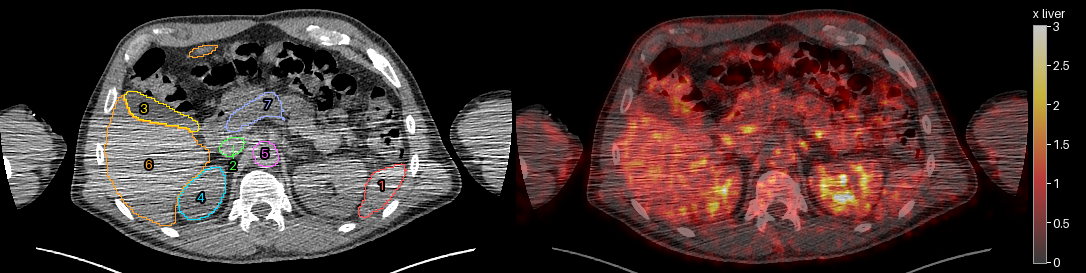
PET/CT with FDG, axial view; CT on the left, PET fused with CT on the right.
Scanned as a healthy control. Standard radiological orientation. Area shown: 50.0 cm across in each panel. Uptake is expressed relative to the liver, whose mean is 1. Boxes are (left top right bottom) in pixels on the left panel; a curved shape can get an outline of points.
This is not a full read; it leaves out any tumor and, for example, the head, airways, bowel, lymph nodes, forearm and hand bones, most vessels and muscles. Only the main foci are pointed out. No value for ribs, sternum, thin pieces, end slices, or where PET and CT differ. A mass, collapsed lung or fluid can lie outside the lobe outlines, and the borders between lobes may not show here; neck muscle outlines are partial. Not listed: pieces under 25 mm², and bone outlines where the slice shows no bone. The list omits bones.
Abdominal level.
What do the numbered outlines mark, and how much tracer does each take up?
1: spleen, mean uptake 0.8 times the liver's
2: inferior vena cava, mean uptake 0.8 times the liver's
3: gallbladder, mean uptake 0.6 times the liver's
4: right kidney, mean uptake 1.4 times the liver's
5: aorta, mean uptake 0.8 times the liver's
6: liver, here 1.0 times the whole liver's mean
7: pancreas, mean uptake 0.7 times the liver's
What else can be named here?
Left adrenal gland: (287 146 301 154)
Left kidney: (295 160 364 216); mean uptake 1.6 times the liver's
Stomach: (219 83 266 110); mean uptake 0.9 times the liver's
Portal and splenic vein: (269 117 284 125) and (241 126 248 131)
Left deep back muscles: (268 221 334 249); mean uptake 0.2 times the liver's
Right deep back muscles: (191 226 257 252); mean uptake 0.2 times the liver's
On PET there is increased uptake at (305 180 311 196), (316 191 339 204) and (324 174 330 186), in or next to the left kidney (brightest of these: peak above 3 times the liver's mean, the top of the scale). Increased uptake in or close to the right kidney lies at (195 203 201 211) and (199 186 210 195); brightest of these: peak above 3 times the liver's mean, the top of the scale.